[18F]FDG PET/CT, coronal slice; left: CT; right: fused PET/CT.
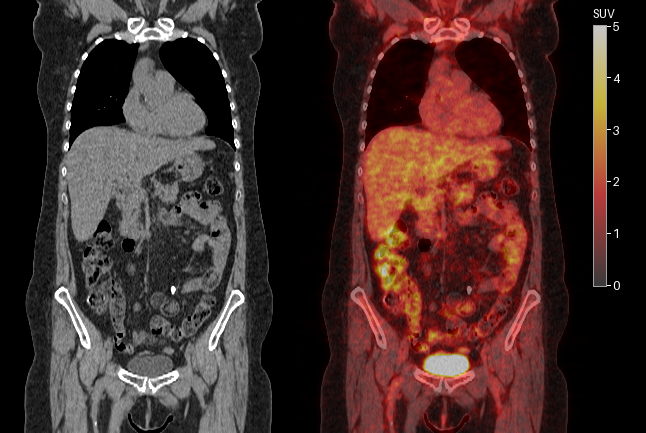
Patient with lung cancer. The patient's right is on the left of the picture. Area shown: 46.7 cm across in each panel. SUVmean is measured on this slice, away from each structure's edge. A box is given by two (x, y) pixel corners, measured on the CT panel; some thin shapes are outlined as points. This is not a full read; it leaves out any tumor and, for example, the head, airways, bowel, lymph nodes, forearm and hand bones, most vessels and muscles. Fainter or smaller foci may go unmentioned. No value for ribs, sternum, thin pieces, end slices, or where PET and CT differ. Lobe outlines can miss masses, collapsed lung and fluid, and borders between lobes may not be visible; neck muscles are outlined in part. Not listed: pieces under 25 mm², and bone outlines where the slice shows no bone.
The plane lies in the middle of the trunk.
| Structure | Location | Uptake |
|---|---|---|
| urinary bladder | (127, 356)-(172, 376) | peak above SUV 5, the top of the scale |
| liver | (66, 127)-(210, 241) | SUVmean 2.4 away from the focus |
| left lower lobe | (219, 135)-(234, 147) | - |
| right lower lobe | outline (88, 122) (115, 123) (114, 125) (94, 125) (84, 128) (69, 145) (69, 129) (87, 124) | - |
| right middle lobe | (70, 88)-(126, 128) | SUVmean 0.4 |
| left upper lobe | (160, 39)-(232, 136) | SUVmean 0.4 |
| right upper lobe | (76, 39)-(137, 89) | SUVmean 0.3 |
| pancreas | (119, 191)-(143, 235) and (157, 182)-(177, 201) | SUVmean 2.4 |
| stomach | (173, 150)-(203, 181) | SUVmean 2.4 |
| myocardium | outline (172, 92) (187, 92) (194, 97) (206, 114) (206, 123) (195, 134) (172, 136) (165, 132) (160, 125) (158, 111) (164, 112) (169, 123) (177, 131) (192, 131) (202, 121) (200, 112) (186, 96) (176, 98) (172, 104) (167, 106) (164, 97) | SUVmean 1.7 |
| right atrium | (122, 86)-(154, 134) | SUVmean 1.7 |
| left ventricle | (160, 97)-(201, 130) | SUVmean 1.8 |
| right ventricle | (152, 112)-(165, 134) | - |
| aorta | (132, 58)-(159, 106) | SUVmean 1.6 |
| left external iliac artery | (188, 341)-(192, 351) | - |
| right external iliac artery | (105, 337)-(110, 346) | - |
| left external iliac or femoral vein | outline (186, 347) (189, 349) (189, 363) (192, 380) (190, 380) (190, 373) (188, 372) (188, 364) (184, 353) | - |
| right external iliac or femoral vein | (106, 345)-(112, 361) | - |
| portal and splenic vein | outline (120, 176) (126, 176) (126, 179) (130, 184) (140, 187) (145, 192) (141, 194) (139, 190) (129, 190) (126, 186) (121, 185) (116, 179) and (154, 189)-(161, 194) | - |
| main pulmonary artery | (154, 71)-(173, 95) | SUVmean 1.4 |
| left gluteus medius | (233, 313)-(243, 348) | - |
| right gluteus medius | (52, 317)-(63, 348) | SUVmean 0.9 |
| left gluteus minimus | (221, 317)-(236, 350) | SUVmean 1.1 |
| right gluteus minimus | (61, 306)-(74, 346) | SUVmean 0.9 |
| left iliopsoas | (192, 309)-(222, 383) | SUVmean 1.0 |
| right iliopsoas | (78, 309)-(105, 385) | SUVmean 1.0 |
| left ilium | outline (233, 289) (241, 292) (243, 301) (229, 313) (218, 336) (216, 346) (213, 350) (209, 350) (210, 336) | SUVmean 1.4 |
| left pubic bone | (148, 371)-(178, 393) | SUVmean 1.5 |
| right ilium | outline (59, 287) (67, 289) (69, 299) (86, 330) (89, 348) (82, 346) (68, 309) (57, 301) (54, 295) (54, 292) | SUVmean 1.4 |
| right pubic bone | (117, 367)-(145, 391) | SUVmean 1.6 |
| right clavicle | (127, 19)-(143, 33) | SUVmean 1.7 |
| sternum | (135, 26)-(167, 40) | - |
| right ribs | (94, 37)-(101, 44) and (82, 52)-(86, 59) and (75, 69)-(79, 76) and (71, 86)-(74, 93) and (66, 103)-(70, 110) and (66, 122)-(69, 128) and (65, 142)-(67, 149) and (62, 167)-(65, 175) and (62, 193)-(65, 200) | - |
| left ribs | (198, 37)-(204, 42) and (213, 52)-(218, 59) and (221, 71)-(225, 76) and (226, 84)-(229, 91) and (230, 103)-(234, 110) and (232, 120)-(236, 128) and (233, 139)-(238, 147) and (235, 161)-(238, 170) and (235, 189)-(240, 198) | - |
A focus of increased uptake lies over the liver, at (94, 229)-(97, 231); peak SUV 4.4 in this picture.
There is increased uptake outside the named organs at (85, 264)-(90, 275), (80, 251)-(85, 256) and (90, 277)-(95, 284) (brightest of these: peak above SUV 5, the top of the scale).